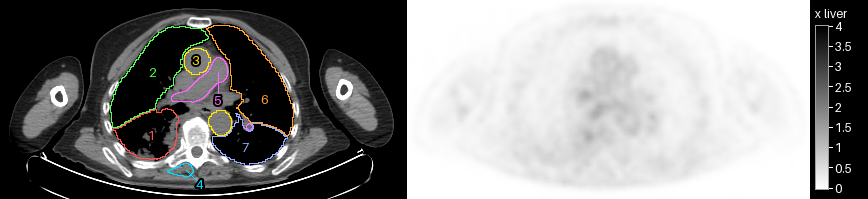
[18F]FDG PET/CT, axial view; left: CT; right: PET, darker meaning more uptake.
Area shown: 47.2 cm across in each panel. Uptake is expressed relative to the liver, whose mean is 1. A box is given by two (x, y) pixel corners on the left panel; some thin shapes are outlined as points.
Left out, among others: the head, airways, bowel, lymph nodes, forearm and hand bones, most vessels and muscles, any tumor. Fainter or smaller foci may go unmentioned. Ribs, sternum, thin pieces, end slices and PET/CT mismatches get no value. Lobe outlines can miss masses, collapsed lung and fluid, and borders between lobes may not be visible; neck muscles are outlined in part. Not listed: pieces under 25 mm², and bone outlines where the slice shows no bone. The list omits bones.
Thoracic level.
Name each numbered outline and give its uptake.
1: right lower lobe, mean uptake 0.5 times the liver's
2: right upper lobe, mean uptake 0.2 times the liver's
3: aorta, mean uptake 0.8 times the liver's
4: right deep back muscles
5: pulmonary artery, mean uptake 0.8 times the liver's
6: left upper lobe, mean uptake 0.2 times the liver's
7: left lower lobe, mean uptake 0.3 times the liver's
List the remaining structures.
Left deep back muscles: (200, 164)-(227, 177); mean uptake 0.4 times the liver's